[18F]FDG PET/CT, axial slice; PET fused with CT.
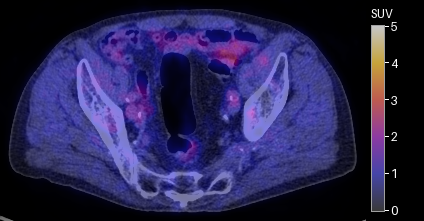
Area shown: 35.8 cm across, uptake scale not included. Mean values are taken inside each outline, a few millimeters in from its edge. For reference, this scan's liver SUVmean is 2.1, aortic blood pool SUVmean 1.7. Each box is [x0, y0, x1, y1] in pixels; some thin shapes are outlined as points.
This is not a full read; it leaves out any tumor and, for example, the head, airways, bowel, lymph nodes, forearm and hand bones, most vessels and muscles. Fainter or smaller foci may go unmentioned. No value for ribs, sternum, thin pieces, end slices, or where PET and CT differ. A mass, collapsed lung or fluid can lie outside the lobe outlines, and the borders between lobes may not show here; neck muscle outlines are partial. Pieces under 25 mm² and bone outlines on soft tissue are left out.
Pelvis.
On this slice:
Left iliac artery: [228, 90, 239, 98]
Right iliac artery: [126, 92, 136, 101]
Left iliac vein: [228, 99, 239, 113]
Right iliac vein: [126, 104, 137, 120]
Left gluteus maximus: outline 323,141 333,145 334,157 322,168 274,181 242,197 231,194 232,187 266,159 302,152; SUVmean 0.7
Right gluteus maximus: outline 34,135 99,162 130,185 136,200 29,160 28,150; SUVmean 0.7
Left gluteus medius: [263, 61, 333, 152]; SUVmean 0.8
Right gluteus medius: outline 48,67 56,70 54,100 57,106 79,134 100,150 100,154 79,144 46,140 32,131 35,88 41,73; SUVmean 0.9
Left gluteus minimus: [274, 58, 305, 129]; SUVmean 0.8
Right gluteus minimus: outline 65,61 70,61 73,67 74,97 96,130 96,137 75,124 61,103 58,85 61,65; SUVmean 0.9
Left iliopsoas: [237, 36, 287, 94]; SUVmean 1.2
Right iliopsoas: [77, 44, 127, 101]; SUVmean 1.1
Left ilium: [243, 53, 288, 140]; SUVmean 1.0
Right ilium: [77, 59, 133, 177]; SUVmean 1.1
Sacrum: [134, 155, 231, 206]; SUVmean 0.6